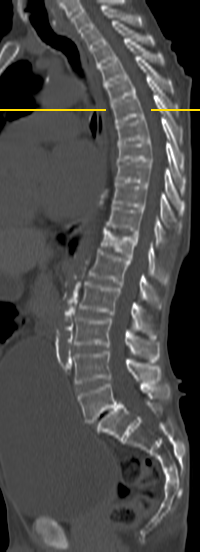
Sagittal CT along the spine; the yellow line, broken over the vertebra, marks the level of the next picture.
The line runs through the body of T6.
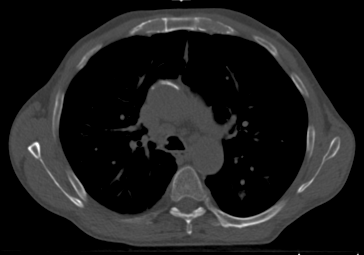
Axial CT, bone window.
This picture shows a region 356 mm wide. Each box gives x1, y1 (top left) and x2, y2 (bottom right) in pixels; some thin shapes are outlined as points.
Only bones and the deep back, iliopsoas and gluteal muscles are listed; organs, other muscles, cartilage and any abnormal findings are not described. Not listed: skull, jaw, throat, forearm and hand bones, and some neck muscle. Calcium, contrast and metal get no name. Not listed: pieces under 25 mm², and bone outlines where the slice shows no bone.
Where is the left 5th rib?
At x1=291 y1=74 x2=308 y2=96.
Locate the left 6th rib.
At x1=306 y1=126 x2=313 y2=157.
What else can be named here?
Left scapula: outline 335,137 339,138 339,148 336,153 322,164 311,183 302,191 297,192 298,188 315,174
Sternum: x1=162 y1=17 x2=198 y2=31
Right 4th rib: x1=77 y1=46 x2=101 y2=70
Left deep back muscles: x1=194 y1=218 x2=221 y2=236
T6 vertebra: x1=171 y1=166 x2=205 y2=200 and x1=169 y1=209 x2=204 y2=223
Right 6th rib: x1=68 y1=172 x2=85 y2=200
Left 4th rib: x1=254 y1=37 x2=279 y2=59
Left 7th rib: outline 206,197 214,208 239,218 253,217 277,204 282,205 273,216 261,222 244,227 223,226 206,206
Part of T5: x1=186 y1=224 x2=191 y2=233
Right deep back muscles: x1=151 y1=217 x2=184 y2=234
Right 5th rib: x1=52 y1=94 x2=62 y2=139
Right scapula: outline 36,141 40,146 40,155 45,166 61,187 69,194 78,197 83,206 75,204 57,186 42,163 30,153 28,146